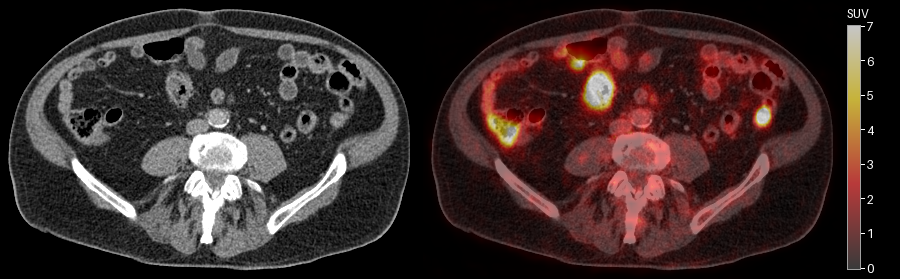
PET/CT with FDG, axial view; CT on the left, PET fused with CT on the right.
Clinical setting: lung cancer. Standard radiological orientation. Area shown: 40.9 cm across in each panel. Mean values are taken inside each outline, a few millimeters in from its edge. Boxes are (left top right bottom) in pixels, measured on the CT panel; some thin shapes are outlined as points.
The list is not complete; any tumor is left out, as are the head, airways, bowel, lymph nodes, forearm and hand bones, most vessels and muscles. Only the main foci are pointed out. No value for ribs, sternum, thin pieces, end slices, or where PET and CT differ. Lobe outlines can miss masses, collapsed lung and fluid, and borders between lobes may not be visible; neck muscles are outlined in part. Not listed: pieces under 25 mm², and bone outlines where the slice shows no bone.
Level of the iliac crests.
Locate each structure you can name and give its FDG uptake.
[{"structure": "aorta", "location": "(213 111 223 125)"}, {"structure": "left common iliac artery", "location": "(218 113 228 125)"}, {"structure": "right common iliac artery", "location": "(206 111 215 122)"}, {"structure": "inferior vena cava", "location": "(186 119 208 133)", "uptake": "SUVmean about 1.9"}, {"structure": "left deep back muscles", "location": "(216 208 263 255)", "uptake": "SUVmean about 0.9"}, {"structure": "right deep back muscles", "location": "(143 197 200 250)", "uptake": "SUVmean about 0.9"}, {"structure": "left gluteus medius", "location": "outline 335,183 340,186 336,201 303,221 292,221 307,203", "uptake": "SUVmean about 0.7"}, {"structure": "right gluteus medius", "location": "outline 79,183 102,197 112,206 112,209 99,209 93,205 79,190"}, {"structure": "left psoas", "location": "(246 136 283 179)", "uptake": "SUVmean about 0.9"}, {"structure": "right psoas", "location": "(146 137 188 175)", "uptake": "SUVmean about 1.1"}, {"structure": "left ilium", "location": "outline 338,153 345,156 345,172 289,216 275,232 269,233 266,225 270,216 312,190 324,178", "uptake": "SUVmean about 1.3"}, {"structure": "right ilium", "location": "outline 73,157 107,190 129,203 134,208 135,218 124,215 90,189 73,170", "uptake": "SUVmean about 1.2"}, {"structure": "vertebrae (parts of two levels)", "location": "(190 133 246 167) and (184 171 203 192) and (226 176 242 196) and (192 179 208 195) and (247 180 260 190) and (221 183 234 198) and (204 194 223 213) and (201 203 213 242)", "uptake": "SUVmean about 1.9"}]
Further areas of uptake in the abdomen or pelvis: (160 71 190 109), (65 114 95 145), (333 105 347 125) and (148 57 162 69); brightest of these: peak over SUV 7, where the scale ends.